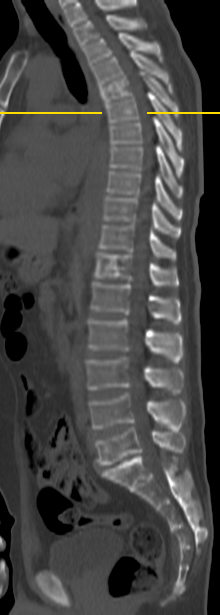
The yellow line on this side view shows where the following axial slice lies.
The line runs through the body of T6.
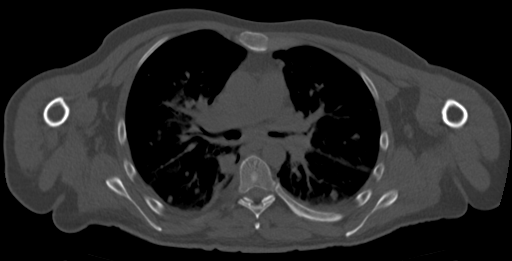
Axial CT, bone window.
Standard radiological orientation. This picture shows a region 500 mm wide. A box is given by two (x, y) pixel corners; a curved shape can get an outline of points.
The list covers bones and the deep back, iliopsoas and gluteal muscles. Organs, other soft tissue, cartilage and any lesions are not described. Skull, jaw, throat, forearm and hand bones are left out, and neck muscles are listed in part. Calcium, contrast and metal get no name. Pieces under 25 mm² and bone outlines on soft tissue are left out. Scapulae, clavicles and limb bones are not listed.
T6 vertebra: (240, 155)-(273, 192) and (238, 198)-(274, 217). Part of T7 at (261, 195)-(273, 202). The left 3rd rib is at (360, 72)-(377, 100). Left 4th rib at (380, 132)-(387, 149). Left 5th rib at (374, 164)-(384, 180). The left 6th rib is at (355, 190)-(370, 206). Left 7th rib: outline (275, 185) (302, 206) (315, 212) (336, 213) (340, 215) (339, 219) (314, 220) (300, 216) (275, 192). Right 3rd rib: (135, 38)-(166, 71). The right 4th rib is at (118, 120)-(125, 145). Right 5th rib: (124, 161)-(136, 180). Right 6th rib: (146, 196)-(163, 214). Sternum: (239, 31)-(270, 51). Left deep back muscles: (263, 207)-(296, 231). Right deep back muscles at (217, 209)-(251, 231).